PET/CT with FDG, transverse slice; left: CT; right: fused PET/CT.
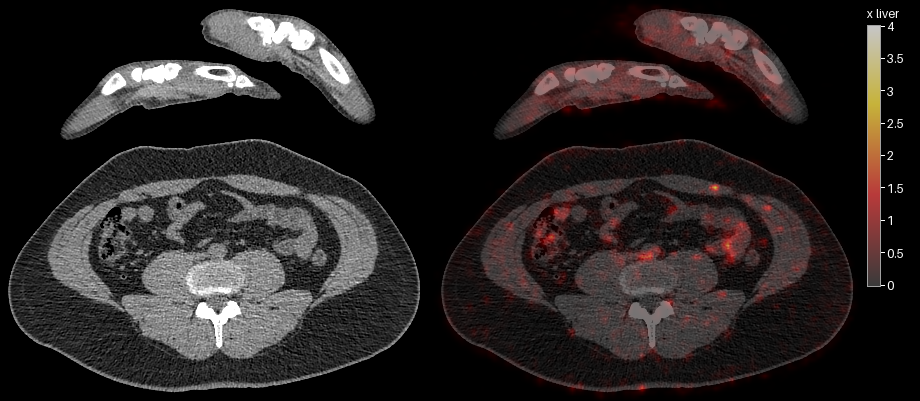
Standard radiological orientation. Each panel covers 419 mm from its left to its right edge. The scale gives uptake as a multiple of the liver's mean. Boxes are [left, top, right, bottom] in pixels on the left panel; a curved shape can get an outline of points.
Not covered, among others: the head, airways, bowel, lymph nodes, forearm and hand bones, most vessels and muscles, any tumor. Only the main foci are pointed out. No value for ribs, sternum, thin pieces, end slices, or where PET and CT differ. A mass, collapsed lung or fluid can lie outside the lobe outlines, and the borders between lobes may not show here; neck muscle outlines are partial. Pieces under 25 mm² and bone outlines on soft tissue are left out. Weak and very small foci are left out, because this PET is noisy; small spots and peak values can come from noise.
The slice passes through the abdomen.
On this slice:
- Left deep back muscles: [227, 306, 292, 355]; mean uptake 0.1 times the liver's
- Right deep back muscles: [142, 312, 212, 355]; mean uptake 0.1 times the liver's
- Left psoas: [238, 250, 281, 295]; mean uptake 0.1 times the liver's
- Right psoas: [145, 252, 190, 302]; mean uptake 0.1 times the liver's
- Vertebrae (parts of two levels): [228, 301, 240, 312] and [196, 303, 204, 314] and outline 227,306 234,310 235,314 221,324 221,345 218,346 215,324 209,317 199,315 204,307 209,307 216,315 220,315